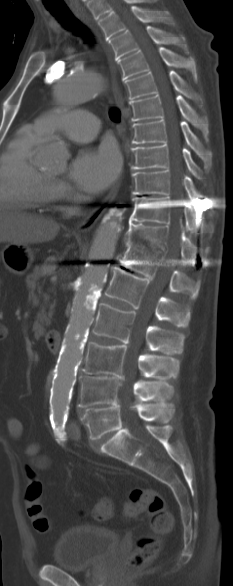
Sagittal CT following the curve of the spine, bone window.
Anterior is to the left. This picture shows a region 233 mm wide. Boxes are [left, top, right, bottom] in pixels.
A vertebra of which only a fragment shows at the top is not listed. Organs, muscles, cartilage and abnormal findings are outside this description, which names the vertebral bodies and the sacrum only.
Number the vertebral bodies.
[{"structure": "T1", "location": "[88, 0, 109, 15] (only partly shown)"}, {"structure": "T2", "location": "[99, 14, 123, 35]"}, {"structure": "T3", "location": "[111, 33, 135, 57]"}, {"structure": "T4", "location": "[120, 53, 147, 75]"}, {"structure": "T5", "location": "[127, 74, 156, 96]"}, {"structure": "T6", "location": "[133, 96, 163, 119]"}, {"structure": "T7", "location": "[134, 121, 166, 143]"}, {"structure": "T8", "location": "[135, 145, 168, 168]"}, {"structure": "T9", "location": "[136, 171, 169, 194]"}, {"structure": "T10", "location": "[133, 198, 169, 222]"}, {"structure": "T11", "location": "[127, 225, 168, 251]"}, {"structure": "T12", "location": "[121, 243, 157, 276]"}, {"structure": "L1", "location": "[107, 268, 146, 306]"}, {"structure": "L2", "location": "[95, 304, 134, 341]"}, {"structure": "L3", "location": "[86, 343, 124, 375]"}, {"structure": "L4", "location": "[80, 376, 121, 405]"}, {"structure": "L5", "location": "[82, 405, 121, 438]"}, {"structure": "sacrum and coccyx", "location": "[99, 426, 196, 564]"}]